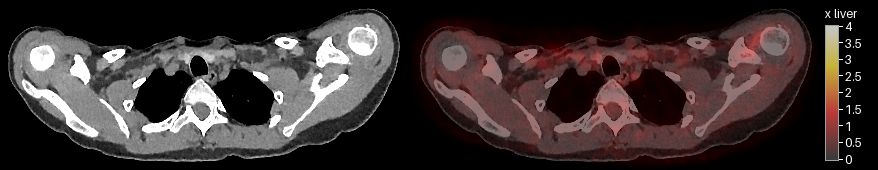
[18F]FDG PET/CT, transverse slice; left: CT; right: fused PET/CT.
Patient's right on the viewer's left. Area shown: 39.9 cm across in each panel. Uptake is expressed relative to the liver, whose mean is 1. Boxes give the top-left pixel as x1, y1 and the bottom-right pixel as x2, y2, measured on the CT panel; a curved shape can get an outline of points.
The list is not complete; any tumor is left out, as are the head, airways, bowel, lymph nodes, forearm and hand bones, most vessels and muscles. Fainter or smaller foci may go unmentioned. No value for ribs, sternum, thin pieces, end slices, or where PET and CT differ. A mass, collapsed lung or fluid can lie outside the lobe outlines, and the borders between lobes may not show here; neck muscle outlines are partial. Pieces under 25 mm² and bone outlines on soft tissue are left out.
The slice passes through the thoracic inlet.
Structures:
- Upper lobe of the left lung: x1=215 y1=69 x2=274 y2=125; about 0.2 x liver
- Upper lobe of the right lung: x1=134 y1=69 x2=191 y2=122; about 0.2 x liver
- Left lobe of the thyroid: x1=198 y1=49 x2=214 y2=62
- Right lobe of the thyroid: x1=183 y1=49 x2=197 y2=62
- Left paraspinal muscles: x1=208 y1=126 x2=235 y2=145; about 0.5 x liver
- Right paraspinal muscles: x1=171 y1=124 x2=199 y2=145; about 0.4 x liver
- Left clavicle: x1=273 y1=37 x2=297 y2=47
- Right clavicle: x1=104 y1=48 x2=126 y2=61
- Left humerus: x1=347 y1=20 x2=378 y2=58; about 0.2 x liver
- Right humerus: x1=28 y1=39 x2=56 y2=73; about 0.2 x liver
- Left scapula: outline 336,74 348,75 345,84 327,94 295,126 291,136 286,136 284,129 292,125 316,98 315,82 319,75 334,79 and x1=318 y1=34 x2=351 y2=68; about 0.6 x liver
- Right scapula: outline 26,82 35,89 60,95 81,120 100,132 99,136 74,130 66,115 44,98 42,91 35,96 26,90 and x1=58 y1=52 x2=88 y2=84 and x1=98 y1=100 x2=126 y2=134; about 0.5 x liver
- Vertebrae (parts of two levels): x1=185 y1=80 x2=215 y2=103 and outline 206,103 215,103 216,111 227,120 209,126 204,136 193,122 186,122 178,131 172,131 171,127 185,112 186,106 190,106 193,114 204,121 211,112; about 0.5 x liver
- Right ribs: x1=132 y1=78 x2=145 y2=88 and x1=123 y1=100 x2=131 y2=111 and outline 182,107 182,111 178,113 170,127 161,131 151,131 150,133 143,131 143,126 160,123 177,113
- Left ribs: x1=252 y1=72 x2=267 y2=80 and x1=274 y1=92 x2=282 y2=102 and x1=217 y1=100 x2=226 y2=111 and x1=269 y1=115 x2=281 y2=126